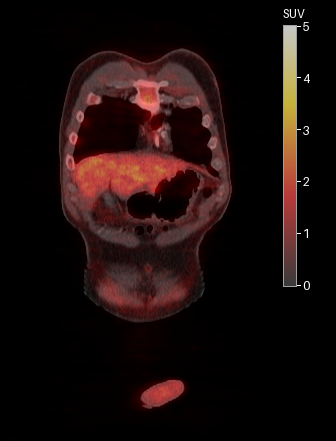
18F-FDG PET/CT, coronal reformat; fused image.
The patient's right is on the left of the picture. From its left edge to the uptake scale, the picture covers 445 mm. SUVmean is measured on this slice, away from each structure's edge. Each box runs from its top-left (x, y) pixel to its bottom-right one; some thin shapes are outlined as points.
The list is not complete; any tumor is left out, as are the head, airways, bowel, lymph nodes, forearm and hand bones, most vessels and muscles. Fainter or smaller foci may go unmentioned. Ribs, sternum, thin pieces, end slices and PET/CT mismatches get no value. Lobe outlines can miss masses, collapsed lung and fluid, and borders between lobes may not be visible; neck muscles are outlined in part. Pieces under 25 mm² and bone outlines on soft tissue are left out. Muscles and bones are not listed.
The plane lies in the front part of the trunk.
Liver (76, 154) to (184, 205): mean SUV 1.9. The lower lobe of the left lung is at (210, 171) to (215, 174). Middle lobe of the right lung (75, 99) to (147, 159): mean SUV 0.3. The upper lobe of the left lung is at (171, 109) to (212, 170) and (152, 120) to (155, 125), mean SUV 0.3. Upper lobe of the right lung at (108, 99) to (130, 108) and (134, 109) to (147, 115). Stomach with its contents, (125, 167) to (203, 220) and (105, 193) to (111, 205), mean SUV 0.3.